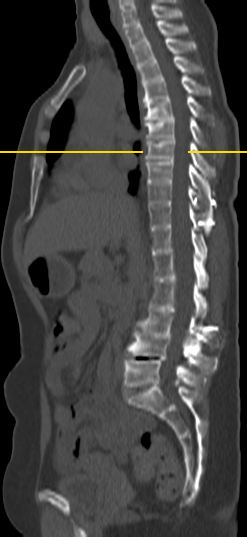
The yellow line on this side view shows where the following axial slice lies.
The line crosses the T8 vertebral body.
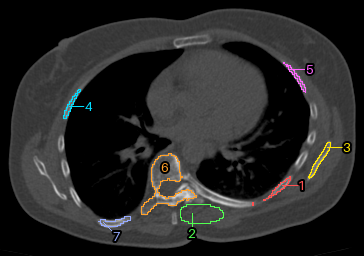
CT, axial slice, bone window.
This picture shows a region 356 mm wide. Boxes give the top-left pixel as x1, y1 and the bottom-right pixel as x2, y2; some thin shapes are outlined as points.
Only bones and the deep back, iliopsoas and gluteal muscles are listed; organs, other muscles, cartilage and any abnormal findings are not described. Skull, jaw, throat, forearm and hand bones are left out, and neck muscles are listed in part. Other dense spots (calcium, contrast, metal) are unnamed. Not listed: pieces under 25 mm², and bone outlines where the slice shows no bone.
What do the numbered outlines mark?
1: left rib 8
2: left paraspinal muscles
3: left scapula
4: right rib 4
5: left rib 4
6: T8
7: right rib 8
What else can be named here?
Part of T7: x1=172 y1=212 x2=176 y2=223
Part of T9: x1=178 y1=184 x2=190 y2=189
Left rib 5: x1=311 y1=104 x2=316 y2=118
Left rib 6: x1=308 y1=132 x2=314 y2=144
Left rib 7: x1=294 y1=152 x2=307 y2=171
Left rib 9: outline 187,173 212,192 237,201 251,202 251,205 239,208 205,198 186,179
Right rib 5: x1=58 y1=136 x2=63 y2=152
Right rib 6: x1=61 y1=159 x2=70 y2=177
Right rib 7: x1=71 y1=187 x2=80 y2=208
Sternum: x1=174 y1=34 x2=206 y2=47
Right scapula: x1=34 y1=157 x2=65 y2=198
Right paraspinal muscles: x1=141 y1=206 x2=168 y2=229